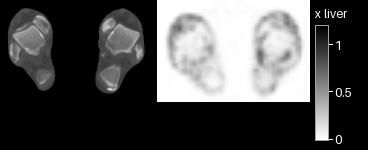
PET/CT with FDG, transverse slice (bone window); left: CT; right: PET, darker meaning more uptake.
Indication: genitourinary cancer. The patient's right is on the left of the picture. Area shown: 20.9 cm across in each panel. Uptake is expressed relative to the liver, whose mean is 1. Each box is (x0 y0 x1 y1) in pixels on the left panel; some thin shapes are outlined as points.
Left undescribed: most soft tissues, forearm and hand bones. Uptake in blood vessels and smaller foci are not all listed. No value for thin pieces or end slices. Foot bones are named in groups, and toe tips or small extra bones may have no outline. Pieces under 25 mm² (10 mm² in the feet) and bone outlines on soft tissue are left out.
Ankle or foot level.
On this slice:
- Left fibula: (134 43 142 58)
- Right fibula: (9 41 21 61); about 0.3 x liver
- Left tibia: (102 18 116 33); about 0.1 x liver
- Right tibia: outline 37,15 42,16 48,23 49,27 46,34 31,22 23,28 16,30 18,27 30,22; about 0.2 x liver
- Left tarsal bones: (105 23 139 56) and (100 64 120 90); about 0.1 x liver
- Right tarsal bones: (12 23 45 55) and (37 71 50 85); about 0.1 x liver